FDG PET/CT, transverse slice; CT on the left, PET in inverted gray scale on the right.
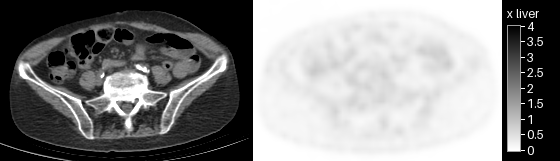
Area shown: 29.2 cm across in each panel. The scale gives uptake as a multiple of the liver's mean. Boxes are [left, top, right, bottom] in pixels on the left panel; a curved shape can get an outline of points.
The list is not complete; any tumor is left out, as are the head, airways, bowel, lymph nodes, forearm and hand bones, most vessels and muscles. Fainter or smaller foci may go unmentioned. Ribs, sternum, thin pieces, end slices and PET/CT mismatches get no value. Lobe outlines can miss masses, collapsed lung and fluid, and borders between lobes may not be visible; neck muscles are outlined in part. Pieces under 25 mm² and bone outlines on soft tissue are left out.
Lower abdomen, at the iliac crests.
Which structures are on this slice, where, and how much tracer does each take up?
| Structure | Location | Uptake |
|---|---|---|
| left iliac artery | [135, 65, 148, 71] | - |
| right iliac artery | [99, 61, 108, 76] | - |
| left iliac vein | [123, 68, 134, 71] | - |
| right common iliac vein | [98, 77, 103, 84] | - |
| left deep back muscles | [134, 115, 157, 137] | mean uptake 0.3 times the liver's |
| right deep back muscles | [95, 117, 124, 139] | mean uptake 0.2 times the liver's |
| left gluteus medius | outline 214,76 217,76 215,83 181,113 178,113 186,97 | - |
| right gluteus medius | outline 30,83 59,99 69,109 74,120 70,120 38,95 31,88 | - |
| left psoas | [152, 67, 169, 83] | mean uptake 0.2 times the liver's |
| left iliacus | [174, 81, 188, 88] | - |
| right psoas | [80, 71, 96, 88] | mean uptake 0.3 times the liver's |
| right iliacus | [58, 88, 75, 95] | - |
| left ilium | outline 222,56 226,59 225,68 184,97 170,127 161,133 162,115 171,92 205,74 | mean uptake 0.5 times the liver's |
| right ilium | outline 21,62 28,64 33,73 47,85 80,101 92,124 92,138 87,138 81,132 74,114 60,98 20,75 18,66 | mean uptake 0.4 times the liver's |
| sacrum | [86, 83, 165, 126] | mean uptake 0.5 times the liver's |
| vertebra | [105, 74, 146, 85] | - |